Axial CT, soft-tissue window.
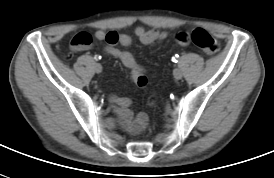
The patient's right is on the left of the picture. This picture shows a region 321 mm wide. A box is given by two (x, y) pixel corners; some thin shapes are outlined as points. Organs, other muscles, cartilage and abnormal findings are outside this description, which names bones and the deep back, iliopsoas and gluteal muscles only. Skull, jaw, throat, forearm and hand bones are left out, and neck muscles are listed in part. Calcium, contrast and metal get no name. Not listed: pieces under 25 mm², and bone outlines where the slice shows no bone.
The slice passes through the pelvis.
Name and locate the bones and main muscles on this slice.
The left ilium is at outline (236, 30) (245, 33) (248, 39) (241, 46) (232, 69) (209, 96) (195, 124) (182, 139) (180, 119) (184, 99) (191, 91) (207, 82) (222, 66) (231, 51) (234, 41) (232, 33). Right ilium at outline (34, 32) (40, 33) (41, 45) (57, 73) (89, 97) (96, 121) (96, 138) (89, 136) (65, 95) (43, 70) (35, 49) (27, 40). The sacrum is at outline (181, 100) (180, 142) (171, 152) (159, 152) (148, 160) (136, 161) (120, 153) (109, 154) (99, 146) (94, 106) (98, 108) (98, 121) (112, 147) (124, 154) (129, 143) (148, 142) (151, 150) (156, 153) (163, 148) (174, 130) (174, 112). Left gluteus maximus: outline (235, 106) (238, 111) (234, 121) (216, 140) (193, 154) (178, 155) (180, 148) (216, 128). Right gluteus maximus at outline (38, 108) (64, 131) (97, 147) (104, 153) (104, 157) (93, 158) (58, 140) (40, 122) (36, 113). Left gluteus medius at outline (249, 53) (253, 54) (257, 64) (254, 81) (241, 96) (225, 107) (210, 127) (200, 128) (206, 110) (241, 71). Right gluteus medius: outline (22, 54) (38, 80) (73, 116) (76, 123) (74, 128) (63, 127) (44, 107) (36, 104) (25, 93) (16, 73) (16, 61). Left gluteus minimus at outline (243, 47) (245, 47) (245, 56) (239, 70) (215, 94) (215, 90) (231, 72). The right gluteus minimus is at outline (30, 47) (43, 72) (61, 97) (39, 78) (29, 58) (28, 49). Left iliopsoas at (177, 42)-(230, 85). Right iliopsoas: (48, 51)-(96, 87).